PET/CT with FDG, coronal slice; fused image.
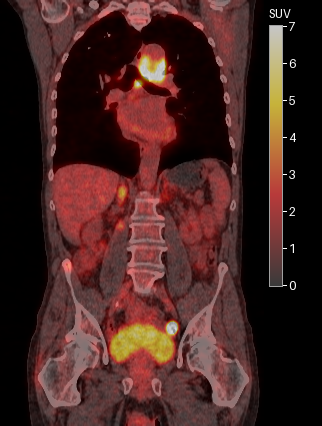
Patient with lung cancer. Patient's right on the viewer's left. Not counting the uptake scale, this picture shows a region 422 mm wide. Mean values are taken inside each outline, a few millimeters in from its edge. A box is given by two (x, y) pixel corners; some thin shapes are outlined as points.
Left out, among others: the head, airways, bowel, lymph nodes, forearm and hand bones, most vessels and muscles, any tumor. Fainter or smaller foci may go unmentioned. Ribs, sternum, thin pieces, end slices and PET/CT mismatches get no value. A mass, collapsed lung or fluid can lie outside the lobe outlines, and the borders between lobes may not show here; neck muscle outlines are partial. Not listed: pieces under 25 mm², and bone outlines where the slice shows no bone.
The plane lies in the middle of the trunk.
| Structure | Location | Uptake |
|---|---|---|
| left adrenal gland | (164, 182)-(165, 187) | - |
| right adrenal gland | (116, 180)-(126, 202) | - |
| urinary bladder | (109, 327)-(174, 361) | peak SUV 6.1 in this picture |
| left kidney | (180, 208)-(200, 243) | SUVmean 1.7 |
| right kidney | (82, 218)-(101, 243) | SUVmean 1.6 |
| liver | (53, 163)-(118, 243) | SUVmean 2.0 |
| left lower lobe | (158, 96)-(231, 172) | SUVmean 0.3 |
| right lower lobe | (53, 111)-(139, 175) | SUVmean 0.3 |
| right middle lobe | outline (100, 99) (104, 99) (104, 110) (111, 112) (108, 115) (101, 115) (99, 112) (91, 110) (90, 112) (74, 113) (67, 117) (61, 126) (61, 145) (59, 149) (56, 149) (58, 113) (72, 107) (78, 107) (83, 103) (99, 101) | - |
| left upper lobe | (141, 15)-(222, 108) | SUVmean 0.3 |
| right upper lobe | (56, 13)-(140, 112) | SUVmean 0.4 |
| pancreas | (193, 191)-(202, 204) | SUVmean 1.2 |
| spleen | (201, 158)-(229, 209) | SUVmean 1.5 |
| stomach | (164, 161)-(206, 187) | SUVmean 0.5 |
| left atrium | (119, 99)-(165, 138) | SUVmean 1.9 |
| aorta | (140, 145)-(160, 189) and (144, 45)-(164, 68) | SUVmean 1.6 |
| right iliac artery | (116, 300)-(120, 307) | - |
| left iliac vein | outline (154, 283) (163, 287) (176, 312) (175, 318) (168, 311) (165, 302) (154, 294) | SUVmean 1.3 |
| right iliac vein | outline (124, 281) (130, 281) (129, 288) (120, 299) (116, 300) (115, 309) (109, 316) (109, 308) (112, 302) (116, 299) | SUVmean 1.9 |
| pulmonary artery | (105, 92)-(125, 102) and (160, 79)-(177, 93) | SUVmean 2.0 |
| left gluteus medius | (221, 274)-(242, 352) | SUVmean 0.6 |
| right gluteus medius | (38, 272)-(65, 357) | SUVmean 0.7 |
| left gluteus minimus | (211, 304)-(231, 354) | SUVmean 0.8 |
| right gluteus minimus | outline (68, 298) (73, 304) (75, 320) (65, 334) (59, 348) (53, 354) (49, 354) (64, 322) (65, 306) | SUVmean 0.7 |
| left iliopsoas | (164, 214)-(216, 320) | SUVmean 0.7 |
| right iliopsoas | outline (121, 220) (125, 221) (127, 229) (123, 279) (116, 296) (104, 308) (99, 318) (95, 318) (76, 296) (72, 276) (75, 274) (81, 286) (85, 289) (101, 290) (100, 274) (105, 250) (110, 236) (117, 223) | SUVmean 0.7 |
| left ilium and acetabulum | outline (220, 263) (226, 265) (226, 271) (210, 313) (210, 331) (214, 338) (214, 346) (197, 344) (191, 350) (189, 348) (185, 350) (181, 355) (181, 365) (178, 367) (177, 358) (180, 340) (192, 317) (215, 294) | SUVmean 0.9 |
| left pubic bone | (151, 377)-(160, 395) | SUVmean 1.1 |
| right ilium and acetabulum | outline (63, 259) (68, 259) (70, 263) (75, 296) (94, 317) (102, 334) (104, 346) (106, 347) (106, 357) (108, 358) (106, 363) (103, 361) (102, 353) (99, 352) (98, 354) (90, 344) (86, 342) (70, 342) (65, 337) (74, 327) (76, 306) (62, 267) | SUVmean 1.0 |
| right inferior pubic (ischiopubic) ramus | (123, 377)-(132, 393) | SUVmean 1.2 |
| right clavicle | (90, 0)-(97, 8) | - |
| left femur | (187, 343)-(248, 406) | SUVmean 0.7 |
| right femur | (38, 340)-(98, 406) | SUVmean 0.7 |
| left humerus | (207, 0)-(229, 5) | SUVmean 0.7 |
| right humerus | (40, 0)-(68, 23) | SUVmean 0.7 |
| left scapula | (210, 6)-(222, 10) | - |
| vertebrae (parts of six levels) | (127, 4)-(149, 18) and (130, 21)-(146, 29) and (131, 199)-(163, 219) and (129, 223)-(164, 241) and (126, 246)-(165, 267) and (127, 268)-(163, 292) | SUVmean 1.4 |
| right ribs | outline (111, 2) (121, 4) (123, 7) (114, 8) (113, 10) (110, 10) (99, 18) (99, 13) (103, 9) (108, 8) and (74, 32)-(82, 40) and (62, 54)-(67, 63) and (55, 73)-(59, 82) and (51, 90)-(56, 100) and (52, 109)-(56, 119) and (52, 126)-(56, 136) and (50, 145)-(55, 155) and (48, 169)-(52, 179) and (49, 201)-(53, 209) | - |
| left ribs | (155, 2)-(176, 12) and (194, 23)-(202, 29) and (208, 38)-(214, 46) and (215, 56)-(221, 65) and (220, 75)-(225, 82) and (224, 92)-(228, 102) and (225, 114)-(229, 127) and (229, 137)-(233, 147) and (231, 163)-(235, 174) and (230, 201)-(234, 209) | - |
There is a focus of increased uptake in the chest, left of the midline, next to the aorta and the left upper lobe (peak above SUV 7, the top of the scale), at (133, 56)-(167, 89). There is a focus of increased uptake over the right adrenal gland (peak SUV 4.7 in this picture), at (120, 190)-(123, 194).